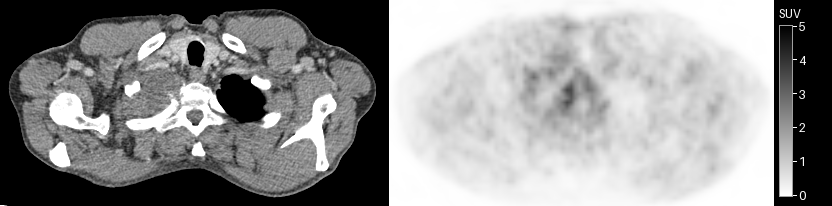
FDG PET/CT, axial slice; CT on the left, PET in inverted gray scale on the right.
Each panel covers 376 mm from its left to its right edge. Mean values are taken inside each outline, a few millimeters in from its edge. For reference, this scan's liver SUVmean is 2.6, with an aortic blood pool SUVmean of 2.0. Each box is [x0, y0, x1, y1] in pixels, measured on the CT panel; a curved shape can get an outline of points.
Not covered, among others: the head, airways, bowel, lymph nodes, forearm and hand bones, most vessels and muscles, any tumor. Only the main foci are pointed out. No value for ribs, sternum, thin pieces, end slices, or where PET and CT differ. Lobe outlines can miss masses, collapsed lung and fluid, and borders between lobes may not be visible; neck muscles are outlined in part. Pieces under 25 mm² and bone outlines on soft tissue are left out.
Lower neck and top of the chest.
| Structure | Location | Uptake |
|---|---|---|
| left upper lobe | [218, 76, 262, 121] | SUVmean 0.5, well below the liver |
| left thyroid lobe | outline 193,35 200,36 219,47 217,54 206,69 203,68 206,51 204,43 201,40 193,39 | - |
| right thyroid lobe | [170, 35, 192, 64] | SUVmean 1.3, below the liver |
| left deep back muscles | [203, 126, 231, 155] | SUVmean 0.9 |
| right deep back muscles | [161, 128, 191, 152] | SUVmean 1.1 |
| left clavicle | [223, 33, 245, 52] | SUVmean 0.9 |
| right clavicle | [138, 32, 165, 60] | SUVmean 1.1 |
| right humerus | [54, 90, 80, 104] | - |
| left scapula | outline 326,94 332,97 336,106 322,121 328,165 324,170 318,170 317,151 311,140 300,139 284,144 295,134 296,128 310,118 314,101 | SUVmean 1.1 |
| right scapula | [50, 97, 109, 134] and [49, 142, 69, 166] | SUVmean 0.9 |
| vertebrae (parts of two levels) | [180, 83, 211, 102] and [157, 105, 225, 133] and [192, 142, 203, 155] | SUVmean 1.9 |
| right ribs | [126, 82, 139, 95] and outline 172,104 175,109 168,116 160,117 151,127 134,129 127,124 129,120 155,117 | - |
| left ribs | [251, 77, 270, 89] and [210, 96, 223, 111] and [261, 114, 279, 127] | - |